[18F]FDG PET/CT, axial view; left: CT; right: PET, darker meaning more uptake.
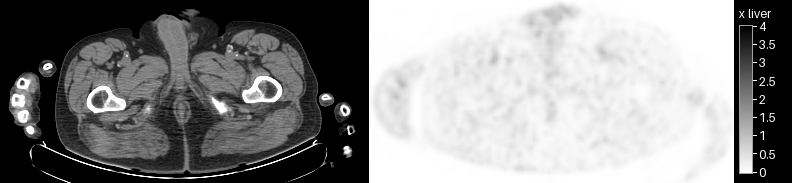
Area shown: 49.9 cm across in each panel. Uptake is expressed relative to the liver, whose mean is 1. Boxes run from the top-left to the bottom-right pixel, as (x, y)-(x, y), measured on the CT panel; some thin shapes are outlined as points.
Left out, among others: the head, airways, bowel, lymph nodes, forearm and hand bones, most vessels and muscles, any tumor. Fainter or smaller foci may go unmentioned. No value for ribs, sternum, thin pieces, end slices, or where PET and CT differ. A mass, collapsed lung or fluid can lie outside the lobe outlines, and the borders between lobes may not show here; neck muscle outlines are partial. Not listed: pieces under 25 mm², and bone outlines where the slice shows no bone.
Pelvic level.
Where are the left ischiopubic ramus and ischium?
At (210, 97)-(226, 113).
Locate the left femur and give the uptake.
At (243, 75)-(282, 102); about 0.1 x liver.
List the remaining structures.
Right femur: (86, 85)-(125, 112); about 0.2 x liver
Left gluteus maximus: (203, 108)-(299, 155); about 0.3 x liver
Right gluteus maximus: (81, 125)-(167, 156); about 0.3 x liver